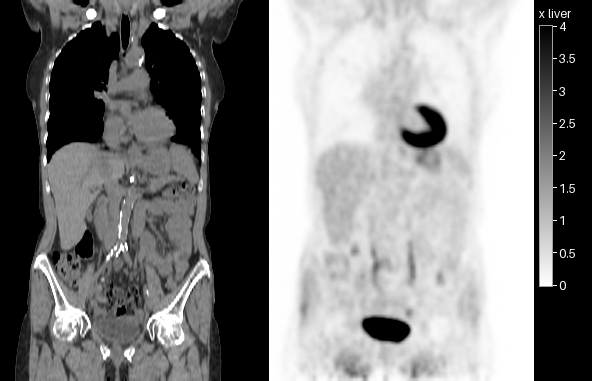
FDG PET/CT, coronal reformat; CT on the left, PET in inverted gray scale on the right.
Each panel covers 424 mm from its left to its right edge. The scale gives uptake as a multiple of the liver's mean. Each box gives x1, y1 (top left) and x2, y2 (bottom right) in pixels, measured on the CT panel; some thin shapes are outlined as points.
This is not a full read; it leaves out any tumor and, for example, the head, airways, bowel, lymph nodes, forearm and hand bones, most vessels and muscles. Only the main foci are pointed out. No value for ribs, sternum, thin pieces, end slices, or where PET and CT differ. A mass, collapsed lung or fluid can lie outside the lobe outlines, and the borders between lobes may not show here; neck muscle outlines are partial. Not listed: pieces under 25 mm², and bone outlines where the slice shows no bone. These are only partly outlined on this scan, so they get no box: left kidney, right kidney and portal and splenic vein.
The plane lies in the middle of the trunk.
Outlined structures:
Left adrenal gland: x1=141 y1=175 x2=147 y2=183
Urinary bladder: x1=93 y1=319 x2=139 y2=343; peak above 4 times the liver's mean, the top of the scale
Liver: x1=48 y1=141 x2=107 y2=249 and x1=112 y1=153 x2=123 y2=177 and x1=56 y1=184 x2=60 y2=186; mean uptake on this slice 1.0 times the whole liver's mean
Left lower lobe: x1=171 y1=94 x2=200 y2=158; mean uptake 0.3 times the liver's
Right lower lobe: x1=47 y1=109 x2=103 y2=158; mean uptake 0.2 times the liver's
Right middle lobe: x1=49 y1=91 x2=104 y2=118; mean uptake 0.2 times the liver's
Left upper lobe: x1=141 y1=22 x2=200 y2=108; mean uptake 0.2 times the liver's
Right upper lobe: x1=49 y1=22 x2=118 y2=96; mean uptake 0.2 times the liver's
Pancreas: x1=149 y1=178 x2=178 y2=193
Spleen: x1=169 y1=147 x2=197 y2=183; mean uptake 0.8 times the liver's
Stomach: outline 141,156 144,156 144,161 147,166 153,166 153,168 158,169 159,172 167,172 167,174 165,174 164,177 159,177 158,174 143,171 142,168 136,165 135,161 135,159 140,159
Left thyroid lobe: x1=131 y1=3 x2=136 y2=15
Right thyroid lobe: x1=114 y1=0 x2=120 y2=15
Myocardium: outline 148,106 159,106 170,116 175,125 175,130 170,140 164,140 163,143 141,143 140,140 136,140 133,131 137,131 141,137 145,137 146,141 157,141 158,137 164,137 170,130 169,125 159,115 158,111 146,111; peak above 4 times the liver's mean, the top of the scale
Left atrium: x1=128 y1=109 x2=142 y2=127 and x1=113 y1=100 x2=127 y2=111
Right atrium: x1=105 y1=116 x2=126 y2=136; mean uptake 0.9 times the liver's
Left ventricle: x1=135 y1=112 x2=169 y2=140; mean uptake 2.4 times the liver's
Aorta: x1=119 y1=181 x2=137 y2=243 and x1=126 y1=47 x2=143 y2=65; mean uptake 0.8 times the liver's
Left common iliac artery: x1=122 y1=244 x2=131 y2=264
Left iliac artery: x1=144 y1=287 x2=148 y2=296
Right iliac artery: outline 116,244 120,244 121,249 115,258 111,258 110,261 104,265 98,277 90,286 94,275 99,271 106,256 114,249
Left external iliac vein: x1=146 y1=300 x2=151 y2=308
Right iliac vein: x1=88 y1=287 x2=93 y2=299
Inferior vena cava: x1=102 y1=153 x2=120 y2=246 and x1=102 y1=131 x2=118 y2=149; mean uptake 0.8 times the liver's
Pulmonary artery: x1=116 y1=72 x2=148 y2=90; mean uptake 0.8 times the liver's
Left gluteus medius: x1=198 y1=278 x2=209 y2=327; mean uptake 1.0 times the liver's
Right gluteus medius: x1=31 y1=281 x2=41 y2=321; mean uptake 1.4 times the liver's
Left gluteus minimus: x1=186 y1=284 x2=199 y2=330; mean uptake 0.8 times the liver's
Right gluteus minimus: x1=40 y1=272 x2=51 y2=318; mean uptake 0.9 times the liver's
Left iliopsoas: outline 147,265 158,278 164,297 167,297 171,290 175,290 184,281 174,299 171,300 166,308 161,308 160,311 154,311 152,308 146,274 and x1=169 y1=350 x2=179 y2=364; mean uptake 0.6 times the liver's
Right iliopsoas: x1=59 y1=269 x2=93 y2=308 and x1=55 y1=344 x2=66 y2=355; mean uptake 0.8 times the liver's
Left ilium and acetabulum: outline 201,259 205,259 207,262 209,274 203,274 202,277 199,277 189,290 182,309 182,321 172,321 169,318 160,327 154,328 153,336 149,336 146,330 149,319 152,318 155,312 162,312 163,309 167,309 173,300 179,296 184,284 190,280 195,271 195,265; mean uptake 0.5 times the liver's
Left pubic bone: x1=124 y1=347 x2=133 y2=361
Right ilium and acetabulum: outline 41,253 46,256 52,274 68,305 72,306 73,309 80,309 81,312 85,312 87,315 90,330 84,333 83,336 77,324 67,321 66,318 59,318 59,315 56,314 56,303 50,281 41,268 34,268 34,262; mean uptake 0.7 times the liver's
Right pubic bone: x1=100 y1=347 x2=109 y2=358
Left clavicle: x1=154 y1=9 x2=164 y2=18
Right clavicle: x1=87 y1=9 x2=95 y2=18
Left femur: x1=157 y1=319 x2=183 y2=346; mean uptake 0.2 times the liver's
Right femur: x1=53 y1=319 x2=76 y2=339; mean uptake 0.4 times the liver's
Right ribs: x1=82 y1=25 x2=90 y2=30 and x1=69 y1=34 x2=75 y2=40 and x1=56 y1=50 x2=60 y2=55 and x1=50 y1=62 x2=52 y2=68 and x1=46 y1=78 x2=49 y2=83 and x1=45 y1=94 x2=48 y2=102 and x1=45 y1=112 x2=48 y2=121 and x1=44 y1=131 x2=47 y2=143 and x1=43 y1=156 x2=46 y2=165 and x1=45 y1=181 x2=48 y2=186
Left ribs: x1=158 y1=25 x2=166 y2=30 and x1=176 y1=34 x2=181 y2=40 and x1=190 y1=50 x2=194 y2=55 and x1=196 y1=62 x2=199 y2=68 and x1=201 y1=72 x2=204 y2=80 and x1=201 y1=87 x2=205 y2=96 and x1=201 y1=106 x2=204 y2=115 and x1=201 y1=125 x2=203 y2=140 and x1=201 y1=150 x2=203 y2=161 and x1=198 y1=181 x2=202 y2=186
There is a focus of increased uptake in the right thigh (peak uptake 2.4 times the liver's mean), at x1=77 y1=369 x2=88 y2=374.
There is increased uptake at x1=105 y1=262 x2=109 y2=271 (peak uptake 2.4 times the liver's mean).